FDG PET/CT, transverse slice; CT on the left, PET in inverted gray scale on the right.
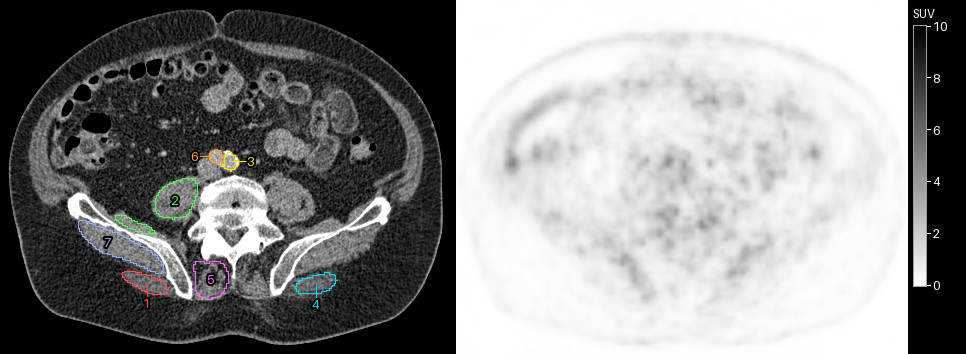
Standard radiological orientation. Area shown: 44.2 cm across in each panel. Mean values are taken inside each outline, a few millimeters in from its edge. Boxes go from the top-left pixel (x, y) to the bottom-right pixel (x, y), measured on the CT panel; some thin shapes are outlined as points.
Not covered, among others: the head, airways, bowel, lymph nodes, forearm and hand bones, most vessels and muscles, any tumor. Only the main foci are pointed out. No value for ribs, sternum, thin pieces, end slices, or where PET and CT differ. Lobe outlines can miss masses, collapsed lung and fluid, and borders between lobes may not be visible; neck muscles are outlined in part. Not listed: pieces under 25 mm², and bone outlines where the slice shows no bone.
The slice passes through the pelvis.
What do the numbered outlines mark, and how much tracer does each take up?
1: right gluteus maximus, mean SUV 0.8
2: right psoas and iliacus, mean SUV 1.2
3: left common iliac artery
4: left gluteus maximus, mean SUV 0.6
5: right paraspinal muscles, mean SUV 0.7
6: right common iliac artery
7: right gluteus medius, mean SUV 1.0
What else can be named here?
IVC: (209, 166) to (217, 176)
Left paraspinal muscles: (239, 261) to (266, 297); mean SUV 0.8
Left gluteus medius: (301, 224) to (380, 273); mean SUV 0.9
Left psoas muscle: (269, 177) to (311, 220); mean SUV 1.2
Left iliacus muscle: (299, 220) to (338, 234)
Left iliopsoas muscle: (350, 207) to (358, 217)
Left iliac bone: outline (376, 197) (385, 198) (391, 207) (386, 222) (342, 231) (316, 243) (301, 255) (292, 271) (294, 276) (281, 293) (270, 296) (272, 269) (293, 241) (346, 226); mean SUV 1.8
Right iliac bone: outline (76, 192) (86, 194) (96, 209) (119, 226) (166, 241) (191, 281) (191, 299) (176, 294) (161, 257) (146, 243) (112, 226) (101, 225) (83, 216) (72, 216) (67, 203); mean SUV 1.9
Vertebrae (parts of two levels): (201, 175) to (263, 200) and (189, 207) to (283, 270); mean SUV 2.2